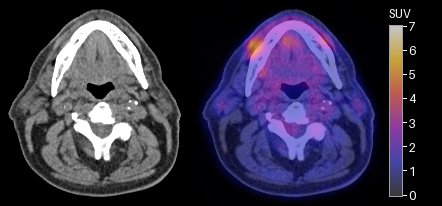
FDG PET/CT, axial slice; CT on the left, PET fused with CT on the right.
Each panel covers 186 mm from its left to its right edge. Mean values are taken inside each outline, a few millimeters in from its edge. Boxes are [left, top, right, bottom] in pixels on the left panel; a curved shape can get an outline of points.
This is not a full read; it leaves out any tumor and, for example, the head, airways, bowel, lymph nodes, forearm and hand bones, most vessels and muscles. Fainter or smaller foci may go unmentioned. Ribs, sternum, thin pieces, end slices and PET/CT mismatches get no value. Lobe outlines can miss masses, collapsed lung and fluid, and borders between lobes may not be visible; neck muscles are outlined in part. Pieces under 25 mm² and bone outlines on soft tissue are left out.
Level of the upper cervical spine.
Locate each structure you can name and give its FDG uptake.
[{"structure": "cervical vertebrae (parts of two levels)", "location": "[89, 102, 109, 123] and [72, 113, 77, 120] and [106, 117, 112, 123] and [75, 119, 86, 129] and outline 86,124 99,139 108,137 113,130 123,131 126,138 124,140 122,136 116,136 109,144 108,160 102,155 96,158 92,141 78,130 79,125 and [115, 124, 129, 138]"}]
There is a focus of increased uptake at the level of the upper neck, over 4 cm in front of the spine, right of the midline (SUV up to 5.1 here), at [54, 39, 68, 56].